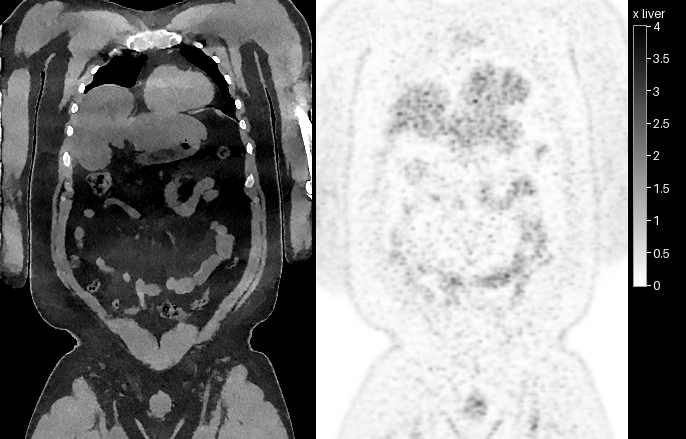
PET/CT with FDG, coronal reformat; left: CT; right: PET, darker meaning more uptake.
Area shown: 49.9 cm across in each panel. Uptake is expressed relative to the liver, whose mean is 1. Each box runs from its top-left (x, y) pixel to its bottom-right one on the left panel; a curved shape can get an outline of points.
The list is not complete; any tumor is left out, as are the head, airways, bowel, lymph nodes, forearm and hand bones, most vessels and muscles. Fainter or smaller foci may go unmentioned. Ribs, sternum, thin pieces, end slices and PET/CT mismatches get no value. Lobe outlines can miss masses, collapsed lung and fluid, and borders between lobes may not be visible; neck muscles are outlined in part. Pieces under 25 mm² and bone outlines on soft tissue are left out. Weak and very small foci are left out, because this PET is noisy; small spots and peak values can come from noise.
The plane lies in the front part of the trunk.
[{"structure": "gallbladder", "location": "(84, 149) to (111, 169)", "uptake": "mean uptake 0.4 times the liver's"}, {"structure": "liver", "location": "(77, 84) to (205, 153)", "uptake": "mean uptake on this slice 0.9 times the whole liver's mean"}, {"structure": "right middle lobe", "location": "(84, 64) to (139, 90)", "uptake": "mean uptake 0.2 times the liver's"}, {"structure": "left upper lobe", "location": "outline (187, 45) (195, 45) (215, 61) (217, 68) (228, 83) (228, 93) (234, 100) (234, 115) (222, 112) (224, 96) (218, 84) (203, 68) (192, 63) (180, 52) (180, 49)", "uptake": "mean uptake 0.2 times the liver's"}, {"structure": "right upper lobe", "location": "(108, 54) to (146, 74)", "uptake": "mean uptake 0.2 times the liver's"}, {"structure": "stomach", "location": "(138, 131) to (206, 163)", "uptake": "mean uptake 0.5 times the liver's"}, {"structure": "myocardium", "location": "(176, 71) to (213, 108)", "uptake": "mean uptake 0.8 times the liver's"}, {"structure": "left ventricle", "location": "(185, 78) to (208, 103)", "uptake": "mean uptake 1.1 times the liver's"}, {"structure": "right ventricle", "location": "(143, 65) to (185, 113)", "uptake": "mean uptake 1.0 times the liver's"}, {"structure": "left humerus", "location": "(297, 103) to (311, 190)", "uptake": "mean uptake 0.4 times the liver's"}, {"structure": "sternum", "location": "(135, 29) to (171, 48)"}, {"structure": "right ribs", "location": "(110, 50) to (116, 55) and (92, 65) to (98, 73) and (79, 85) to (84, 92) and (72, 104) to (76, 112) and (68, 126) to (72, 135) and (63, 153) to (69, 165)"}, {"structure": "left ribs", "location": "(171, 33) to (180, 43) and (193, 43) to (201, 48) and (212, 56) to (218, 62) and (224, 75) to (229, 83) and (235, 100) to (240, 108) and (239, 120) to (243, 129) and (247, 144) to (251, 153) and (244, 175) to (252, 185)"}]
There is also increased uptake at (189, 275) to (192, 277) (peak uptake 2.4 times the liver's mean), outside the named organs.